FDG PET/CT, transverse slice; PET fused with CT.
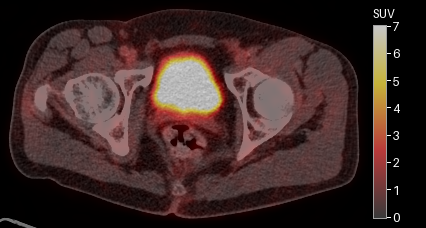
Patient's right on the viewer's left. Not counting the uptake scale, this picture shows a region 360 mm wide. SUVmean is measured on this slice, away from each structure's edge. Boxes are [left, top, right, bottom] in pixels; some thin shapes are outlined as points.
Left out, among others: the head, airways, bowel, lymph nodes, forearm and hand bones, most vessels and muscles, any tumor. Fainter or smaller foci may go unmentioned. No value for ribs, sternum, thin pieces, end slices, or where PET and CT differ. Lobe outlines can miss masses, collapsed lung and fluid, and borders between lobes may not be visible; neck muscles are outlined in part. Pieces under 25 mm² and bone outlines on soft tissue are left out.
The slice passes through the pelvis.
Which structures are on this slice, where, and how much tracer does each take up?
Structures:
- Urinary bladder: [151, 52, 220, 113]; peak over SUV 7, where the scale ends
- Left external iliac or femoral artery: [246, 47, 256, 55]
- Right external iliac or femoral artery: [119, 45, 128, 55]
- Left external iliac or femoral vein: [234, 52, 247, 66]
- Right external iliac or femoral vein: [126, 49, 136, 61]
- Left gluteus maximus: [199, 132, 341, 198]; SUVmean about 0.5
- Right gluteus maximus: outline 28,116 84,145 120,169 155,175 161,182 161,189 152,192 37,160 26,149 23,125; SUVmean about 0.5
- Left gluteus medius: [306, 76, 342, 140]; SUVmean about 0.7
- Left gluteus minimus: [293, 69, 321, 128]; SUVmean about 0.7
- Left iliopsoas: [251, 44, 298, 71]; SUVmean about 0.7
- Right iliopsoas: [88, 45, 116, 66]; SUVmean about 0.6
- Left hip bone around the acetabulum: [224, 68, 291, 159]; SUVmean about 0.7
- Right acetabulum, superior pubic ramus and ischium: outline 149,66 153,68 151,79 145,87 135,90 130,100 126,117 128,151 121,156 114,153 92,127 95,121 123,110 123,92 115,82 115,72; SUVmean about 0.8
- Coccyx or lowest sacrum: [175, 181, 183, 194]
- Left femur: [254, 78, 295, 119]; SUVmean about 0.4
- Right femur: [33, 73, 119, 123]; SUVmean about 0.4